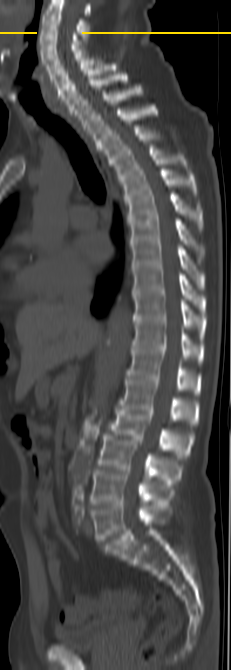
Sagittal CT along the spine; the yellow line, broken over the vertebra, marks the level of the next picture.
The slice is at C3.
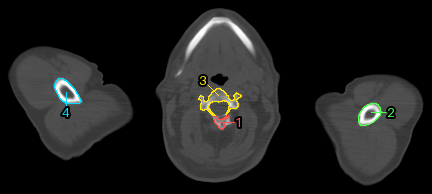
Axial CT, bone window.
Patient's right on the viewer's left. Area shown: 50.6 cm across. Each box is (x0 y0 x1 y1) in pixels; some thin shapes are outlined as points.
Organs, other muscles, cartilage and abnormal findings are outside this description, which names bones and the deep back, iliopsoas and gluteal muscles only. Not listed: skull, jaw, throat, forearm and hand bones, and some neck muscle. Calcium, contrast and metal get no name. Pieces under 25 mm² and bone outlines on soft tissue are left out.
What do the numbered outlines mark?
1: C2 vertebra
2: left humerus
3: C3 vertebra
4: right humerus